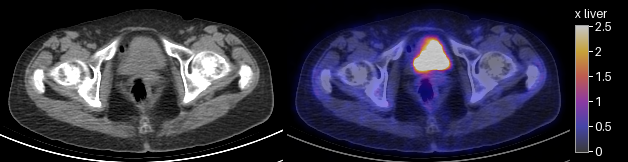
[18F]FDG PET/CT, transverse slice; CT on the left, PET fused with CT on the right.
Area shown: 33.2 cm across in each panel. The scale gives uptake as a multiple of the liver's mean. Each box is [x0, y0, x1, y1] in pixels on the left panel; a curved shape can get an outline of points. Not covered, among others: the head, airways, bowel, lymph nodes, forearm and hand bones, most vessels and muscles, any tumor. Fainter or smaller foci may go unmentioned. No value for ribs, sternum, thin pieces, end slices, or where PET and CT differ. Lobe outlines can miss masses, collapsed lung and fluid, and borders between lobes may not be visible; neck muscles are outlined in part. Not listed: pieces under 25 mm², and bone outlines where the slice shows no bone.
Pelvic level.
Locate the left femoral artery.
At [189, 37, 194, 41].
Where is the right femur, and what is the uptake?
At [51, 60, 89, 89] and [34, 70, 43, 91]; mean uptake 0.2 times the liver's.
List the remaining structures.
Left femur: [192, 51, 229, 84] and [240, 66, 251, 86]; mean uptake 0.2 times the liver's
Left femoral vein: [184, 40, 189, 44]
Left iliopsoas: [194, 34, 214, 50]; mean uptake 0.3 times the liver's
Right acetabulum, superior pubic ramus and ischium: outline 114,42 112,56 103,60 99,68 100,106 92,106 78,90 94,76 90,58; mean uptake 0.5 times the liver's
Left acetabulum, superior pubic ramus and ischium: outline 165,41 192,51 194,56 187,65 188,72 208,82 203,90 187,102 183,102 185,86 180,63 167,52; mean uptake 0.4 times the liver's
Urinary bladder: [121, 37, 166, 68]; peak above 2.5 times the liver's mean, the top of the scale
Right femoral vein: [90, 43, 95, 48]
Right iliopsoas: [68, 43, 86, 56]
Right gluteus medius: [33, 62, 38, 70]
Left gluteus maximus: outline 238,91 246,93 220,116 180,133 162,133 161,128 166,122 189,109; mean uptake 0.3 times the liver's
Right gluteus maximus: outline 33,92 122,125 128,134 118,137 53,117 34,102; mean uptake 0.3 times the liver's